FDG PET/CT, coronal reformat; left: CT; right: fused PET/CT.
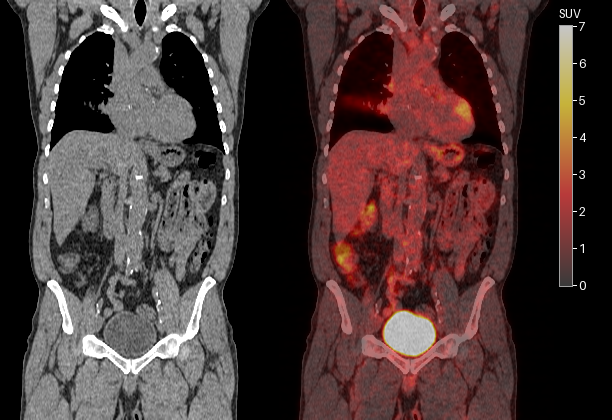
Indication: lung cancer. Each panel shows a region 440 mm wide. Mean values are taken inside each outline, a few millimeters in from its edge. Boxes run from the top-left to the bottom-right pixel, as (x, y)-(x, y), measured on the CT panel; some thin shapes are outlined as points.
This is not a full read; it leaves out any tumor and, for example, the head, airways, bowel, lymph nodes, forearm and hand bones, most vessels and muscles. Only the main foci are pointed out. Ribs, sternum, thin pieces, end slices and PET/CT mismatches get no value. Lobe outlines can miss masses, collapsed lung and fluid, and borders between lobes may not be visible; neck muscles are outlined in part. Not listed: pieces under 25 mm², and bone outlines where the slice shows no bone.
The plane lies in the middle of the trunk.
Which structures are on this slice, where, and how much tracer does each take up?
Urinary bladder (103, 317)-(155, 355): peak above SUV 7, the top of the scale. Liver (48, 131)-(137, 245): SUVmean 1.8. The left lower lobe is at outline (194, 135) (215, 135) (216, 137) (220, 137) (223, 151) (214, 143) (209, 143) (208, 141) (184, 141) (187, 141). Right lower lobe, (50, 111)-(112, 147), SUVmean 0.3, well below the liver. Right middle lobe at outline (72, 90) (99, 90) (97, 94) (98, 96) (103, 96) (104, 95) (104, 92) (105, 90) (107, 90) (109, 95) (104, 95) (102, 96) (100, 100) (98, 100) (97, 101) (96, 104) (96, 99) (95, 98) (92, 98) (92, 97) (90, 95) (88, 97) (88, 98) (87, 98) (87, 96) (85, 93) (81, 93) (80, 95) (78, 95) (78, 92) (77, 91) (73, 91) (72, 93) (63, 93) (61, 97) (61, 102) (62, 103) (70, 103) (70, 106) (71, 107) (79, 107) (80, 109) (83, 109) (83, 110) (81, 110) (80, 111) (71, 111) (70, 110) (57, 110) (55, 111) (55, 107) (56, 106) (56, 103) (59, 98) (59, 92) (71, 92). Left upper lobe (160, 32)-(220, 136): SUVmean 0.6, well below the liver. Right upper lobe, (59, 32)-(113, 91), SUVmean 0.6, well below the liver. Pancreas, (157, 167)-(170, 181) and (109, 189)-(113, 200), SUVmean 1.8, similar to the liver. Stomach (145, 144)-(184, 166): SUVmean 2.3, above the liver. Left thyroid lobe: (143, 9)-(151, 25). Right thyroid lobe at (128, 9)-(137, 27). Myocardium outline (168, 92) (186, 99) (194, 116) (195, 128) (192, 134) (183, 140) (162, 140) (149, 134) (146, 128) (147, 122) (156, 133) (170, 135) (171, 137) (172, 135) (183, 135) (187, 130) (189, 118) (184, 105) (179, 100) (175, 98) (168, 98) (159, 102) (156, 100) (157, 97): SUVmean 2.2, above the liver. Right atrium (107, 96)-(142, 132): SUVmean 1.3, below the liver. Left ventricle (144, 99)-(188, 136): SUVmean 1.9, similar to the liver. The aorta is at (125, 169)-(148, 263) and (127, 45)-(155, 72) and (128, 82)-(146, 106), SUVmean 1.6, similar to the liver. Left iliac artery at (152, 287)-(163, 321). Left common iliac artery at (134, 262)-(139, 271). The right common iliac artery is at (125, 264)-(133, 275). The right iliac artery is at (95, 300)-(102, 316). Left external iliac or femoral vein at (156, 321)-(164, 333). The right iliac vein is at (95, 317)-(102, 331). Inferior vena cava, (114, 169)-(126, 261) and (116, 127)-(134, 143), SUVmean 1.5, below the liver. Portal and splenic vein at (93, 163)-(104, 168). Pulmonary artery, (138, 67)-(158, 85), SUVmean 1.6, similar to the liver. Left gluteus medius, (207, 294)-(222, 338), SUVmean 0.7. The right gluteus medius is at (41, 304)-(47, 320). The left gluteus minimus is at (201, 294)-(212, 344), SUVmean 0.7. The right gluteus minimus is at (49, 292)-(59, 331), SUVmean 0.8. The left iliopsoas is at (156, 270)-(201, 331) and (184, 354)-(202, 385), SUVmean 0.6. Right iliopsoas (63, 291)-(92, 335) and (57, 356)-(75, 378): SUVmean 0.8. Left ilium, acetabulum and pubic bone, outline (208, 276) (214, 279) (214, 284) (207, 289) (202, 298) (198, 329) (194, 335) (190, 338) (185, 336) (179, 341) (175, 355) (170, 355) (169, 357) (155, 355) (134, 374) (131, 368) (132, 360) (150, 351) (160, 339) (168, 334) (178, 334) (179, 336) (187, 331) (196, 300) (201, 291) (201, 285) (205, 277), SUVmean 1.3. Right hip bone outline (87, 334) (96, 337) (107, 347) (128, 360) (128, 372) (124, 374) (119, 366) (104, 355) (102, 357) (86, 355) (82, 348) (82, 337): SUVmean 1.5. Right ilium outline (50, 279) (54, 279) (61, 289) (72, 326) (71, 333) (67, 333) (62, 327) (63, 319) (58, 298) (48, 286): SUVmean 1.2. The left clavicle is at (161, 4)-(175, 20) and (153, 26)-(156, 29), SUVmean 0.5. The right clavicle is at outline (102, 4) (114, 9) (121, 20) (125, 22) (125, 31) (122, 31) (115, 21) (103, 14) (101, 10), SUVmean 0.9. The left femur is at (182, 349)-(187, 355). The right ribs are at (97, 24)-(112, 33) and (79, 36)-(84, 42) and (65, 51)-(70, 59) and (59, 66)-(62, 74) and (55, 84)-(58, 93) and (51, 101)-(54, 110) and (48, 120)-(52, 130) and (45, 144)-(48, 155) and (44, 172)-(47, 183). The left ribs are at (166, 24)-(179, 31) and (190, 36)-(195, 42) and (202, 54)-(207, 61) and (208, 69)-(212, 76) and (213, 86)-(216, 95) and (216, 103)-(220, 111) and (219, 122)-(225, 132) and (223, 142)-(228, 153) and (226, 169)-(228, 177) and (221, 195)-(225, 203).
There is a focus of increased uptake in the chest, right of the midline, next to the right upper lobe (peak SUV 3.6 in this picture), at (109, 81)-(115, 91). Focal uptake in the chest, right of the midline, next to the right lower lobe and the right atrium, at (99, 107)-(104, 111): peak SUV 2.8 in this picture.
There is also increased uptake at (59, 253)-(65, 263) (peak SUV 4.7 in this picture), outside the named organs. Uptake is also increased at (90, 204)-(94, 211) (peak SUV 4.9 in this picture).